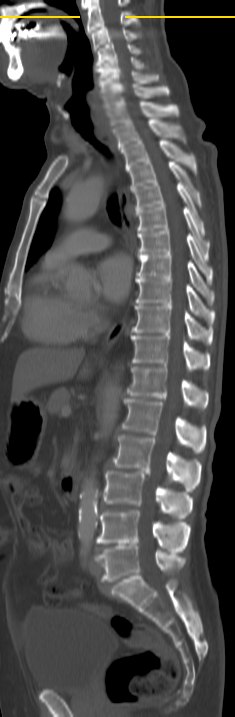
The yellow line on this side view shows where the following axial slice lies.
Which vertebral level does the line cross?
The slice is at C2.
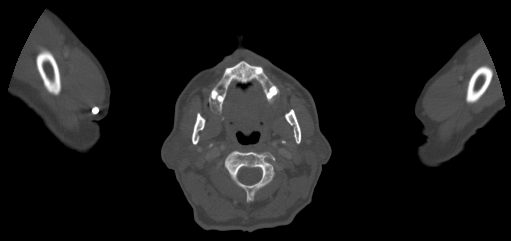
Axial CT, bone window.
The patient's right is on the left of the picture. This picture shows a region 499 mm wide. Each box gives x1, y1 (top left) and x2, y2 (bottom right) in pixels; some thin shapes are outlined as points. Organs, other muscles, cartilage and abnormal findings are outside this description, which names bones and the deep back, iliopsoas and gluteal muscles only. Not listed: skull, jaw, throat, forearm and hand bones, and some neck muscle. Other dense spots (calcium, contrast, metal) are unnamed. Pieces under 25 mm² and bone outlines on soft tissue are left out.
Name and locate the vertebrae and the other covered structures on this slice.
The C2 vertebra is at x1=225 y1=151 x2=275 y2=201. The left humerus is at x1=466 y1=64 x2=493 y2=103. Right humerus: x1=36 y1=47 x2=60 y2=94.